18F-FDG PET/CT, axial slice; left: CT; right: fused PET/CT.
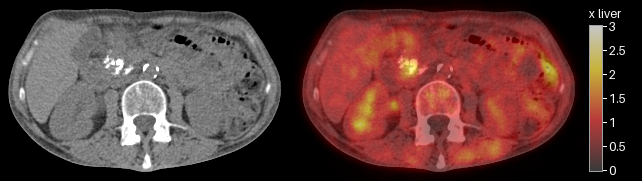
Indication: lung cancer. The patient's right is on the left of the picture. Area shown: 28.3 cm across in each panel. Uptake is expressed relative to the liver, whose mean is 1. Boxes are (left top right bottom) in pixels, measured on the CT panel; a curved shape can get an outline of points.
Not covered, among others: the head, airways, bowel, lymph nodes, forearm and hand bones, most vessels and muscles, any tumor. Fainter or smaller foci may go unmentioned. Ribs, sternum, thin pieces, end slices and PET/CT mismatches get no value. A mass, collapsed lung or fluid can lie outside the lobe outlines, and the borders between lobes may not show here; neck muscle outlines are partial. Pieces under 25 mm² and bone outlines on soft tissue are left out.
Abdomen.
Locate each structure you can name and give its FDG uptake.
Structures:
Gallbladder: (72 28 97 64); mean uptake 1.3 times the liver's
Left kidney: (188 99 214 126); mean uptake 1.3 times the liver's
Right kidney: (49 88 96 137); mean uptake 1.4 times the liver's
Liver: (24 24 87 123); here 1.0 times the whole liver's mean
Aorta: (143 62 157 77)
Left deep back muscles: (154 133 211 166); mean uptake 1.2 times the liver's
Right deep back muscles: (75 139 140 167); mean uptake 0.9 times the liver's
Left psoas: (169 88 180 118)
Right psoas: (105 91 117 124); mean uptake 0.8 times the liver's
Vertebrae (parts of two levels): (118 81 184 144) and (129 133 139 143) and (154 133 162 140) and (143 156 150 167); mean uptake 1.1 times the liver's
Right rib: (20 88 23 98)
On PET there is increased uptake at (61 121 70 128), in or next to the right kidney (peak uptake 2.4 times the liver's mean).
There is increased uptake outside the named organs at (251 63 258 75) (peak uptake 2.4 times the liver's mean). Uptake is also increased at (113 64 121 72) (peak uptake 2.3 times the liver's mean).